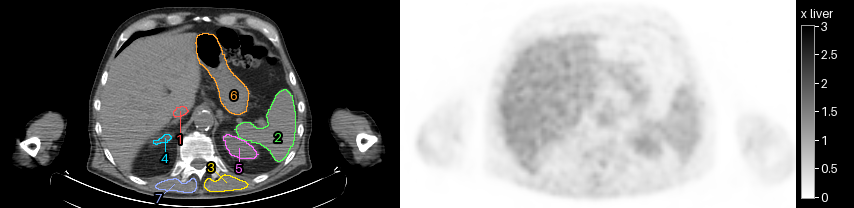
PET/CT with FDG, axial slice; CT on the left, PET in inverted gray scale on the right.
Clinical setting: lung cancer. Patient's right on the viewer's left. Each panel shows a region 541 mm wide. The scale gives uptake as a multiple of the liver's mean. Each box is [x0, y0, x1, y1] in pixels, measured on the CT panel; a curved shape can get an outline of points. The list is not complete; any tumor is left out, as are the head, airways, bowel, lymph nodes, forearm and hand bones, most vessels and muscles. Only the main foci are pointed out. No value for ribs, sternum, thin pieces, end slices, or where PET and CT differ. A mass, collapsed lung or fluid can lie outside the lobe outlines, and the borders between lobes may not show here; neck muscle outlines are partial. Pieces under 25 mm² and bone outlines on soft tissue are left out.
Abdominal level.
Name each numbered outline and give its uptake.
1: inferior vena cava
2: spleen, mean uptake 0.7 times the liver's
3: left deep back muscles, mean uptake 0.3 times the liver's
4: right kidney
5: left kidney, mean uptake 0.8 times the liver's
6: stomach, mean uptake 0.5 times the liver's
7: right deep back muscles, mean uptake 0.4 times the liver's
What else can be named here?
Left adrenal gland: [218, 112, 227, 122]
Right adrenal gland: [168, 117, 180, 125]
Liver: [101, 33, 201, 169]; here 1.0 times the whole liver's mean
Right middle lobe: [121, 30, 157, 48]
Aorta: [194, 111, 213, 129]; mean uptake 0.8 times the liver's
Left humerus: [356, 133, 375, 150]; mean uptake 0.3 times the liver's
Right humerus: [22, 136, 40, 155]; mean uptake 0.3 times the liver's
Sternum: [202, 17, 207, 20]
Vertebra: [180, 135, 218, 181]; mean uptake 0.6 times the liver's
Right ribs: [116, 35, 124, 49] and [102, 72, 106, 84] and [95, 101, 99, 110] and [96, 123, 100, 133] and [105, 149, 113, 163] and [172, 161, 183, 174] and [130, 177, 145, 183]
Left ribs: [271, 37, 277, 42] and [290, 73, 295, 84] and [298, 102, 303, 112] and [298, 125, 302, 136] and [285, 152, 294, 164] and [215, 157, 226, 171] and [253, 175, 266, 182]